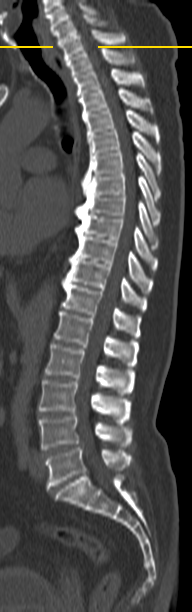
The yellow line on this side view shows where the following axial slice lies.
The line runs through the body of C7.
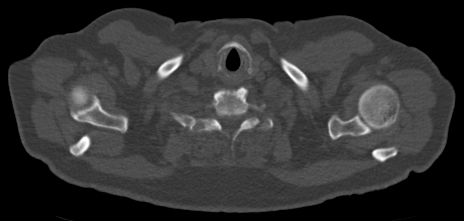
Transverse CT slice, bone window.
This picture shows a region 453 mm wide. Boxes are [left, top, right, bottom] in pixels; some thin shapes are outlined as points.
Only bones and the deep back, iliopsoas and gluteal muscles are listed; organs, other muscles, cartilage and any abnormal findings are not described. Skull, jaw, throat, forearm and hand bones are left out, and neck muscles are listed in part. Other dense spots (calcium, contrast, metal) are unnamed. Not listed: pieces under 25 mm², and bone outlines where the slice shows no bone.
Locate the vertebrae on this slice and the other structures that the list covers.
C7 at [210, 87, 266, 114] and [233, 121, 256, 140]. Part of T1: [190, 118, 221, 131] and [260, 118, 272, 129] and [243, 118, 258, 122]. Right rib 1 at [173, 114, 194, 125]. Left clavicle: [280, 58, 308, 92]. Right clavicle at [157, 54, 183, 80]. Left humerus: [357, 84, 398, 131]. Right humerus: [69, 84, 92, 103]. Left scapula at [328, 113, 374, 139] and [372, 146, 396, 161]. Right scapula: [70, 94, 127, 131] and [70, 133, 92, 156]. Left paraspinal muscles (part) at [237, 132, 267, 162]. Right paraspinal muscles (part) at [193, 134, 222, 160].